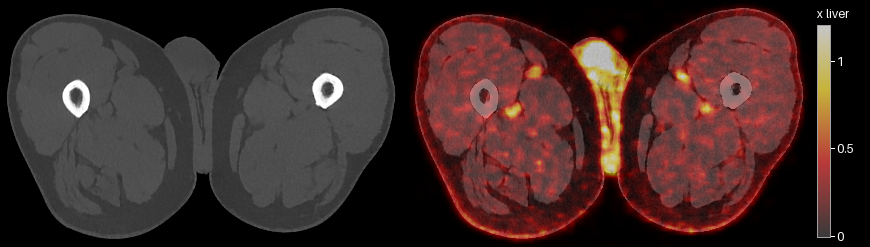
[18F]FDG PET/CT, axial view (bone window); left: CT; right: fused PET/CT.
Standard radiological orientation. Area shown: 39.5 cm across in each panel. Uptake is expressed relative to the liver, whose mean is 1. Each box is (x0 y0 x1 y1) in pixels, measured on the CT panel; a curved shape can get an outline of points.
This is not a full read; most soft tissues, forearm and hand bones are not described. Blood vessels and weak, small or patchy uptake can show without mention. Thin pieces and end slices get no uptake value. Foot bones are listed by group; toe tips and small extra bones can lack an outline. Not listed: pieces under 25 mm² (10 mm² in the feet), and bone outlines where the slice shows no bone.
The slice passes through the thighs.
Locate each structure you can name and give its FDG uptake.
[{"structure": "left femur", "location": "(312 71 343 109)", "uptake": "mean uptake 0.1 times the liver's"}, {"structure": "right femur", "location": "(62 77 90 118)", "uptake": "mean uptake 0.1 times the liver's"}]
A focus of increased uptake lies between the thighs, at (171 41 218 91); peak above 1.2 times the liver's mean, the top of the scale. There is a focus of increased uptake between the thighs (peak above 1.2 times the liver's mean, the top of the scale), at (193 126 200 134).